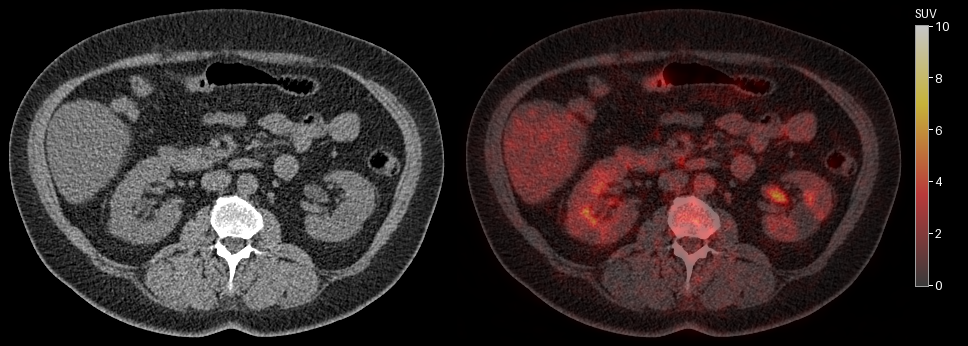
18F-FDG PET/CT, transverse slice; CT on the left, PET fused with CT on the right.
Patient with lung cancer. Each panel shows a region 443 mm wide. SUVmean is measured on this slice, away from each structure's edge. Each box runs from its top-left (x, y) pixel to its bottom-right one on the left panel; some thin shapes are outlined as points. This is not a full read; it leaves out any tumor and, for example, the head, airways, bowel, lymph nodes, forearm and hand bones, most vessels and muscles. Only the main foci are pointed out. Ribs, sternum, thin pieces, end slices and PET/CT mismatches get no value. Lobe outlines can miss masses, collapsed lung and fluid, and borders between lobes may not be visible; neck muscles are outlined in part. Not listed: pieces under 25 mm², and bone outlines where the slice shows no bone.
The slice passes through the abdomen.
The left kidney is at (305, 171) to (373, 241), SUVmean 1.6. Right kidney, (108, 157) to (181, 242), SUVmean 2.2. Liver, (47, 100) to (130, 202), SUVmean 1.8. Pancreas, (188, 146) to (229, 168), SUVmean 1.1. The aorta is at (236, 172) to (258, 193), SUVmean 2.1. Inferior vena cava (201, 169) to (230, 190): SUVmean 1.1. Left deep back muscles (237, 257) to (313, 307): SUVmean 0.8. Right deep back muscles (148, 256) to (226, 307): SUVmean 0.7. The left psoas is at (261, 212) to (280, 245), SUVmean 1.0. Right psoas (181, 209) to (209, 244): SUVmean 0.7. Vertebra (210, 197) to (263, 238) and outline (217, 243) (224, 246) (231, 254) (236, 254) (247, 246) (252, 249) (249, 255) (236, 262) (230, 281) (230, 265) (224, 256) (217, 253): SUVmean 2.7.
Increased uptake in or close to the left kidney lies at (312, 190) to (328, 201); peak SUV 5.9 in this picture. On PET there is increased uptake at (124, 207) to (139, 224) and (140, 183) to (146, 191), in or next to the right kidney (brightest of these: peak SUV 5.4 in this picture).